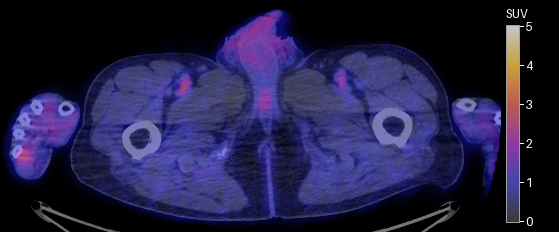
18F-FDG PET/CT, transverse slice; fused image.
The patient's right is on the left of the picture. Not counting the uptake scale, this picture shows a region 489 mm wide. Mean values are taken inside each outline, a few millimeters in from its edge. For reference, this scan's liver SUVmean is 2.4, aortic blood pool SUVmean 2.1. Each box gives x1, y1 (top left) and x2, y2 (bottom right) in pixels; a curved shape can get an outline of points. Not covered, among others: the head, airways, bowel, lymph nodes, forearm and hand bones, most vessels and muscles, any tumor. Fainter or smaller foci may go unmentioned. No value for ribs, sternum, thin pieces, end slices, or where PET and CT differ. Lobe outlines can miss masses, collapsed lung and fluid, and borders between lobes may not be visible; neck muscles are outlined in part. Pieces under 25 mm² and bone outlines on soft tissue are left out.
Level of the upper thighs, below the pelvic bones.
[{"structure": "left gluteus maximus", "location": "x1=301 y1=153 x2=426 y2=202", "uptake": "SUVmean about 0.8"}, {"structure": "right gluteus maximus", "location": "x1=120 y1=168 x2=242 y2=209", "uptake": "SUVmean about 0.7"}, {"structure": "left femur", "location": "x1=372 y1=108 x2=412 y2=146", "uptake": "SUVmean about 0.6"}, {"structure": "right femur", "location": "x1=122 y1=120 x2=160 y2=159", "uptake": "SUVmean about 0.6"}]